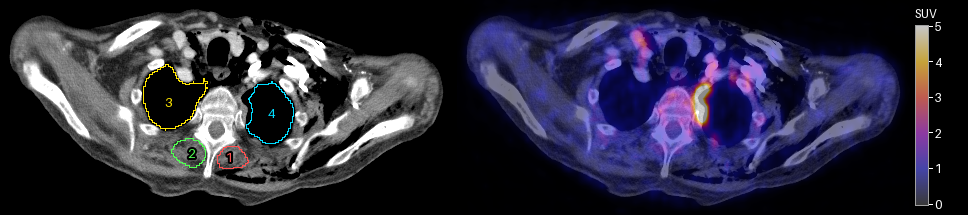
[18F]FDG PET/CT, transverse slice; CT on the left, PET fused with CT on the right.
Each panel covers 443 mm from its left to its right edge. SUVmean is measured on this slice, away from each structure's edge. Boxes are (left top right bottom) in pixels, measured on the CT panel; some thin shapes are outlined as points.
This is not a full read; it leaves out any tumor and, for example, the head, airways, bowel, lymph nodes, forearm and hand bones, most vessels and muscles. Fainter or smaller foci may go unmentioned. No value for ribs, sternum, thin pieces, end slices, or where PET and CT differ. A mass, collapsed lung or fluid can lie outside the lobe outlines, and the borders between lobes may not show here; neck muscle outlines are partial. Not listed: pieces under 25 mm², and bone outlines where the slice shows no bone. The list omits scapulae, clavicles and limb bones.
Level of the thoracic inlet.
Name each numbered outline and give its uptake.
1: left paraspinal muscles, mean SUV 0.7
2: right paraspinal muscles, mean SUV 0.9
3: upper lobe of the right lung, mean SUV 0.7
4: upper lobe of the left lung, mean SUV 0.6
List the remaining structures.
Vertebrae (parts of two levels): (202 86 236 111) and outline 205,114 232,115 235,137 233,142 226,143 216,152 210,164 210,176 203,173 208,151 194,134; mean SUV 1.7
Right ribs: (148 60 164 70) and (131 89 141 103) and (195 109 201 119) and (140 124 158 134)
Left ribs: (279 80 292 91) and (296 112 305 125) and (237 112 241 122) and (285 138 301 148)
A focus of increased uptake lies in the chest, left of the midline, next to the upper lobe of the left lung and the spine, at (234 82 254 125); peak above the display maximum of SUV 5.